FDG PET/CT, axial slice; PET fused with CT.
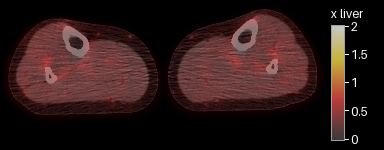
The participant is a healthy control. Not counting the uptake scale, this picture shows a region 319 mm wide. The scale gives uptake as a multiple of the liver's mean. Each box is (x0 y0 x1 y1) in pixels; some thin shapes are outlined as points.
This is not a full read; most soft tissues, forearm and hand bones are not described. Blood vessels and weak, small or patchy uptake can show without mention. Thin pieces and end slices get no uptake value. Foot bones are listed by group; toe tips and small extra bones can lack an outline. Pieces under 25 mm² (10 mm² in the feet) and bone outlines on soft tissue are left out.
Lower legs.
The left fibula is at (266 59 277 73). The right fibula is at (45 67 56 83). The left tibia is at (231 19 257 51), about 0.2 x liver. Right tibia, (62 26 89 57), about 0.1 x liver.